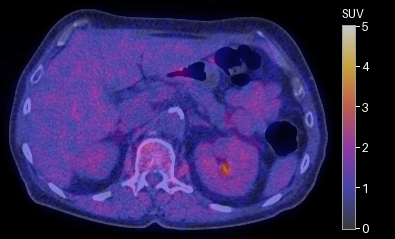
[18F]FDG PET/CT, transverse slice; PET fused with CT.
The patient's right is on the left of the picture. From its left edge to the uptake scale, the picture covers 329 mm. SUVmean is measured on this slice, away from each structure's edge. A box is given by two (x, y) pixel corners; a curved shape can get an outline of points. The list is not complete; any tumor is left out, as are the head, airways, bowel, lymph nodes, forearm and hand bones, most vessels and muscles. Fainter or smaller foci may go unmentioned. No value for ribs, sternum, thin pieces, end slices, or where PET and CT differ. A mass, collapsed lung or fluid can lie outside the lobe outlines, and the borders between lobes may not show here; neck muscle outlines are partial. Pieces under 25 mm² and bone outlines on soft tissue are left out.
Abdomen.
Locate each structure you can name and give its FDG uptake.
Left adrenal gland at (192, 117)-(211, 128). Right adrenal gland: (112, 124)-(130, 132). Left kidney, (195, 138)-(257, 196), SUVmean about 1.7. The right kidney is at (72, 141)-(119, 179), SUVmean about 1.6. Liver (29, 30)-(222, 186): SUVmean about 1.4. Pancreas, outline (181, 81) (208, 90) (222, 104) (226, 126) (220, 128) (212, 122) (206, 109) (191, 93) (178, 88), SUVmean about 1.2. Spleen, (263, 155)-(297, 196), SUVmean about 1.3. The stomach is at (169, 60)-(219, 89), SUVmean about 0.9. Aorta (160, 109)-(183, 132): SUVmean about 1.2. The inferior vena cava is at (121, 101)-(151, 128), SUVmean about 1.2. The portal and splenic vein is at (144, 89)-(156, 94) and (198, 104)-(203, 111). Left deep back muscles (158, 194)-(213, 220): SUVmean about 1.3. Right deep back muscles (97, 190)-(148, 216): SUVmean about 1.3. Left psoas at (181, 163)-(186, 172). The right psoas is at (126, 158)-(130, 171). Vertebra (121, 138)-(191, 194): SUVmean about 1.8. The right ribs are at (30, 66)-(42, 82) and (24, 98)-(30, 112) and (23, 143)-(31, 162) and (49, 183)-(63, 196) and (92, 192)-(110, 199). The left ribs are at (295, 87)-(303, 96) and (305, 112)-(313, 125) and (301, 153)-(308, 171) and (263, 194)-(280, 205) and (209, 204)-(231, 211).